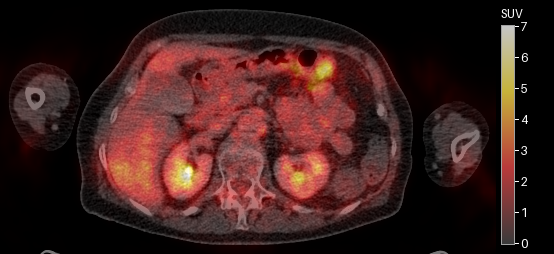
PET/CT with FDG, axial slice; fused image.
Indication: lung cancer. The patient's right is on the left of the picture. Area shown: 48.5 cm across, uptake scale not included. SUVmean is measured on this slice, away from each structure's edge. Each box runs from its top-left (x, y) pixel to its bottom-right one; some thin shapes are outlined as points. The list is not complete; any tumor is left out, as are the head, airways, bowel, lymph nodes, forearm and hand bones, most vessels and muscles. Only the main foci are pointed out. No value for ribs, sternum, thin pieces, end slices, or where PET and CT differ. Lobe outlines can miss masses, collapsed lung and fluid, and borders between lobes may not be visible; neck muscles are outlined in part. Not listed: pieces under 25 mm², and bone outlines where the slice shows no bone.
Abdomen.
The gallbladder is at (148, 72) to (191, 113), mean SUV 1.1. Left kidney (274, 151) to (330, 197): mean SUV 3.0. Right kidney, (163, 143) to (211, 199), mean SUV 3.7. Liver outline (172, 43) (231, 47) (247, 53) (224, 59) (195, 57) (191, 62) (183, 63) (176, 73) (154, 71) (148, 77) (148, 85) (167, 98) (168, 114) (178, 124) (178, 137) (165, 149) (157, 164) (162, 202) (154, 208) (129, 196) (117, 185) (109, 168) (108, 143) (115, 121) (137, 93) (149, 61): mean SUV 2.1. Pancreas, (214, 78) to (248, 111), mean SUV 1.8. The stomach with its contents is at (199, 46) to (291, 85), mean SUV 1.6. Aorta (237, 109) to (265, 137): mean SUV 1.9. The IVC is at (209, 114) to (231, 133), mean SUV 2.0. Left paraspinal muscles (249, 201) to (314, 231): mean SUV 0.7. Right paraspinal muscles (175, 206) to (234, 231): mean SUV 0.4. Left psoas muscle: (265, 171) to (270, 182). Left humerus (451, 130) to (478, 162): mean SUV 0.5. Right humerus (25, 87) to (44, 108): mean SUV 0.3. Vertebrae (parts of two levels), (212, 147) to (274, 208) and (228, 198) to (248, 230) and (249, 201) to (254, 207), mean SUV 1.4. The right ribs are at (126, 87) to (134, 93) and (111, 107) to (117, 120) and (100, 144) to (105, 166) and (129, 198) to (150, 214) and (183, 208) to (196, 214). Left ribs: (379, 104) to (385, 116) and (392, 140) to (396, 154) and (342, 201) to (359, 213) and (294, 206) to (311, 211).
Increased uptake in or close to the left kidney lies at (293, 173) to (304, 183); SUV up to 5.2 here. On PET there is increased uptake at (174, 162) to (194, 187), in or next to the right kidney (peak above the display maximum of SUV 7).
Further areas of uptake in the abdomen or pelvis: (315, 62) to (331, 80); SUV up to 5.7 here.